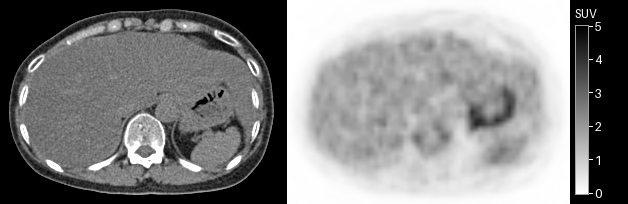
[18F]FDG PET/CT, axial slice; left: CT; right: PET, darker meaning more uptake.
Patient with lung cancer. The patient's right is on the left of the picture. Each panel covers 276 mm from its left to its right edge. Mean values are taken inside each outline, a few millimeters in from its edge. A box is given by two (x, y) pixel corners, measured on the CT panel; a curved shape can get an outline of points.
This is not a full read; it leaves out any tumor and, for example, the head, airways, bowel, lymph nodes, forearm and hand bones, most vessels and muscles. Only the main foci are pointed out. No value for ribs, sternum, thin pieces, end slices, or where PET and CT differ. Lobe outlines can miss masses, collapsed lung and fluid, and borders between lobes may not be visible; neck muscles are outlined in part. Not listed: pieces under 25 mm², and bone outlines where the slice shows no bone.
The slice passes through the abdomen.
On this slice:
- Liver: (27, 32)-(244, 165); SUVmean 1.8
- Spleen: (190, 126)-(240, 165); SUVmean 2.0
- Stomach: (178, 86)-(235, 132); SUVmean 2.8 outside the focus; within 1 cm of its outline or inside it: peak SUV 4.3 in this picture
- Aorta: (155, 101)-(177, 122); SUVmean 1.5
- Inferior vena cava: (122, 106)-(132, 112)
- Left deep back muscles: (150, 166)-(197, 183); SUVmean 0.7
- Right deep back muscles: (96, 166)-(141, 182); SUVmean 0.9
- Vertebra: (125, 114)-(164, 167); SUVmean 2.1
- Right ribs: (28, 56)-(43, 71) and (19, 87)-(27, 105) and (21, 124)-(29, 143) and (90, 157)-(113, 169) and (47, 161)-(63, 171)
- Left ribs: (218, 32)-(238, 45) and (249, 61)-(258, 75) and (252, 90)-(257, 108) and (252, 123)-(258, 140) and (227, 156)-(240, 168) and (179, 160)-(198, 170)
There is a focus of increased uptake over the stomach (peak SUV 4.3 in this picture), at (188, 119)-(194, 125).